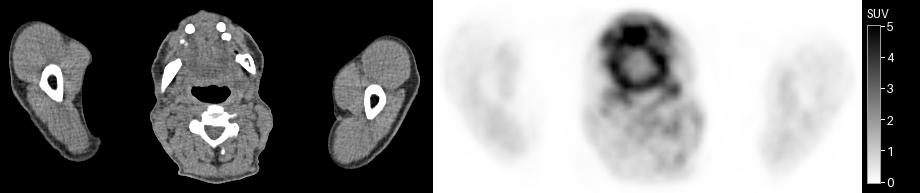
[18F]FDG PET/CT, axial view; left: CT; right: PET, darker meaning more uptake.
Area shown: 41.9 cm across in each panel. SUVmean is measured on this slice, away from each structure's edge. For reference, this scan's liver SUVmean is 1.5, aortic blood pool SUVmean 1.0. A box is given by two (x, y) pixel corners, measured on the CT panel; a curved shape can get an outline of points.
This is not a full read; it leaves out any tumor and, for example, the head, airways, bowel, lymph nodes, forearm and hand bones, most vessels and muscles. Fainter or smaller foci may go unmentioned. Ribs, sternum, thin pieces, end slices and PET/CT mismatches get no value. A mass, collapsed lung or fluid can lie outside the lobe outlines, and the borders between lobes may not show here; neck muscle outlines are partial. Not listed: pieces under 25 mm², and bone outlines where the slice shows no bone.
Level of the middle cervical spine.
Outlined structures:
Left humerus: (364, 84)-(385, 119); mean SUV 0.4
Right humerus: (40, 64)-(63, 102); mean SUV 0.4
Cervical vertebrae (parts of two levels): (207, 105)-(222, 113) and (189, 112)-(237, 145)
Increased uptake at the level of the middle of the neck, over 4 cm in front of the spine, near the midline covers (168, 18)-(247, 104) (peak above the display maximum of SUV 5).